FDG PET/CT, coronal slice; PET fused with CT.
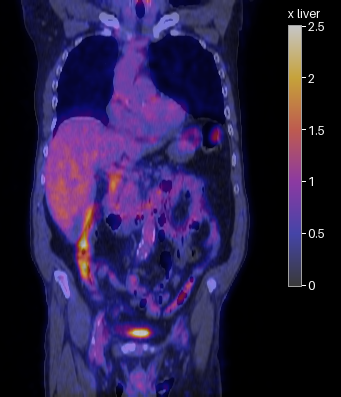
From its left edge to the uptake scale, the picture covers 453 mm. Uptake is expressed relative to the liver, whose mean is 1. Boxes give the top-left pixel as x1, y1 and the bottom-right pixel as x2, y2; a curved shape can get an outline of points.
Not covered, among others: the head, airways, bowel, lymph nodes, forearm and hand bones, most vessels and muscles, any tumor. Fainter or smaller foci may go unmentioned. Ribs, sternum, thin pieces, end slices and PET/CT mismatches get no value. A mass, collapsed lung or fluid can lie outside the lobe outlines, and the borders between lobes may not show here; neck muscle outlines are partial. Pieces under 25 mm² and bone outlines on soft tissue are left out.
The plane lies in the middle of the trunk.
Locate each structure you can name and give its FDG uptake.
| Structure | Location | Uptake |
|---|---|---|
| urinary bladder | x1=128 y1=331 x2=147 y2=337 | peak above 2.5 times the liver's mean, the top of the scale |
| liver | x1=45 y1=119 x2=162 y2=243 | mean uptake on this slice 1.0 times the whole liver's mean |
| right lower lobe | x1=56 y1=119 x2=59 y2=124 | - |
| right middle lobe | x1=56 y1=94 x2=110 y2=124 | mean uptake 0.4 times the liver's |
| left upper lobe | x1=149 y1=38 x2=224 y2=121 | mean uptake 0.2 times the liver's |
| right upper lobe | x1=58 y1=38 x2=117 y2=99 | mean uptake 0.3 times the liver's |
| pancreas | x1=118 y1=178 x2=139 y2=215 and x1=160 y1=166 x2=171 y2=180 | mean uptake 0.9 times the liver's |
| stomach | x1=166 y1=141 x2=195 y2=162 | mean uptake 0.5 times the liver's |
| left thyroid lobe | x1=141 y1=16 x2=148 y2=27 | - |
| right thyroid lobe | x1=130 y1=13 x2=136 y2=24 | - |
| myocardium | x1=141 y1=97 x2=185 y2=137 | mean uptake 0.8 times the liver's |
| right atrium | x1=104 y1=94 x2=133 y2=133 | mean uptake 0.7 times the liver's |
| left ventricle | x1=150 y1=103 x2=179 y2=130 and x1=143 y1=106 x2=147 y2=112 | mean uptake 0.8 times the liver's |
| right ventricle | x1=133 y1=113 x2=147 y2=137 | mean uptake 0.8 times the liver's |
| aorta | x1=114 y1=50 x2=141 y2=108 and x1=137 y1=219 x2=154 y2=255 | mean uptake 0.8 times the liver's |
| left femoral artery | x1=182 y1=334 x2=185 y2=343 | - |
| right femoral artery | x1=89 y1=338 x2=94 y2=358 | - |
| right external iliac or femoral artery | x1=94 y1=313 x2=102 y2=330 | - |
| right external iliac or femoral vein | x1=95 y1=325 x2=102 y2=358 | mean uptake 0.9 times the liver's |
| portal and splenic vein | outline 110,163 112,163 116,169 125,169 126,172 135,172 136,175 139,175 138,180 132,180 131,177 126,177 125,174 110,174 105,168 105,166 109,166 and x1=153 y1=172 x2=158 y2=177 | - |
| main pulmonary artery | x1=135 y1=78 x2=154 y2=99 | mean uptake 0.7 times the liver's |
| left iliopsoas | x1=192 y1=294 x2=206 y2=327 | - |
| right iliopsoas | x1=70 y1=291 x2=90 y2=346 | mean uptake 0.4 times the liver's |
| left ilium | x1=207 y1=278 x2=215 y2=290 | - |
| left pubic bone near the pubic tubercle | x1=144 y1=344 x2=146 y2=349 | - |
| right ilium | x1=55 y1=269 x2=69 y2=296 | mean uptake 0.7 times the liver's |
| right pubic bone near the pubic tubercle | x1=122 y1=344 x2=134 y2=352 | - |
| left clavicle | x1=154 y1=13 x2=178 y2=37 | - |
| right clavicle | x1=100 y1=13 x2=119 y2=27 and x1=127 y1=34 x2=129 y2=37 | - |
| right ribs | x1=97 y1=28 x2=110 y2=37 and x1=76 y1=38 x2=80 y2=46 and x1=62 y1=50 x2=67 y2=58 and x1=56 y1=66 x2=61 y2=74 and x1=52 y1=81 x2=57 y2=90 and x1=52 y1=97 x2=56 y2=108 and x1=51 y1=119 x2=55 y2=130 and x1=44 y1=147 x2=47 y2=155 and x1=42 y1=175 x2=44 y2=183 | - |
| left ribs | x1=172 y1=28 x2=182 y2=37 and x1=199 y1=41 x2=204 y2=49 and x1=214 y1=53 x2=218 y2=62 and x1=218 y1=72 x2=223 y2=77 and x1=222 y1=88 x2=226 y2=96 and x1=224 y1=106 x2=229 y2=118 and x1=228 y1=125 x2=232 y2=133 and x1=232 y1=153 x2=235 y2=165 and x1=234 y1=184 x2=237 y2=190 | - |
There is also increased uptake at x1=81 y1=263 x2=86 y2=274 (peak above 2.5 times the liver's mean, the top of the scale), outside the named organs. Uptake is also increased at x1=79 y1=231 x2=86 y2=249 (peak above 2.5 times the liver's mean, the top of the scale).